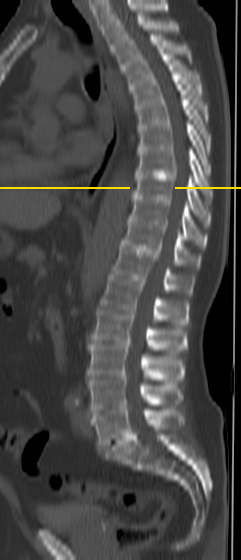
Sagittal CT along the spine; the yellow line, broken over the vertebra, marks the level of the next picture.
The line runs through the body of T9.
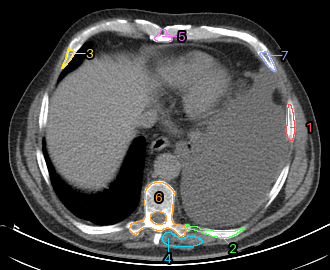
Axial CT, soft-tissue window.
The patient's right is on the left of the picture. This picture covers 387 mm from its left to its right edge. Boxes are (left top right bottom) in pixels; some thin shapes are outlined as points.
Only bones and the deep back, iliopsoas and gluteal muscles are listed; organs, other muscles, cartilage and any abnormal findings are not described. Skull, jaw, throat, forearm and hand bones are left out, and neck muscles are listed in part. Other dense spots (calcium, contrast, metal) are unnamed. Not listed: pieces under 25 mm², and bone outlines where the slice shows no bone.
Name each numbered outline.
1: left 7th rib
2: left 9th rib
3: right 6th rib
4: left deep back muscles
5: sternum
6: T9 vertebra
7: left 6th rib
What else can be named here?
Part of T8: (155 234 160 242)
Left 8th rib: outline 286,168 286,175 279,190 266,206 271,191
Right 7th rib: (39 96 47 127)
Right 8th rib: (38 153 49 184)
Right 9th rib: (78 224 122 233) and (126 222 131 227)
Right deep back muscles: (118 230 152 244)